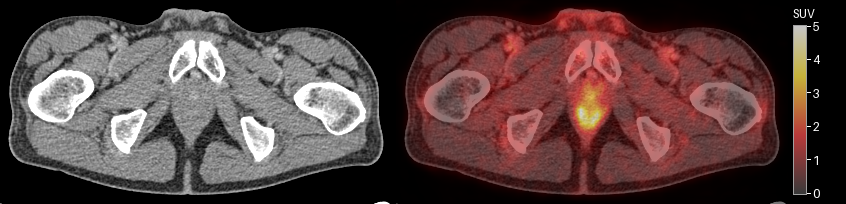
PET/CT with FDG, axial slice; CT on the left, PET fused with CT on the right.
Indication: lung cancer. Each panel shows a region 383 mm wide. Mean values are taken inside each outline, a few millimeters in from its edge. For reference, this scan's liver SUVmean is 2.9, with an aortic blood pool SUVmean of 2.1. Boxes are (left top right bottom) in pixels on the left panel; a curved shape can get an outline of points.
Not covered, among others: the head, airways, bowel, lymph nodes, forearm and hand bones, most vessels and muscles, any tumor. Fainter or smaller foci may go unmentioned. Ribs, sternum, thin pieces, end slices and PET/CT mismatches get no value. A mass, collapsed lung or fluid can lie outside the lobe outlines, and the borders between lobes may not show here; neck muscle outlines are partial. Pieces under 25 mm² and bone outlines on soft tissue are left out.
Pelvic level.
Left gluteus maximus, (204 137 360 182), SUVmean about 0.7. The right gluteus maximus is at (30 123 172 179), SUVmean about 0.6. The left iliopsoas is at (285 56 313 78), SUVmean about 0.8. Right iliopsoas (77 46 106 70): SUVmean about 0.9. Left ischium (241 117 273 161): SUVmean about 1.0. The left pubic bone is at (197 40 224 85), SUVmean about 1.4. Right ischium, (111 109 146 153), SUVmean about 1.0. Right hip bone (170 40 195 84): SUVmean about 1.5. Left femur, (294 82 365 134), SUVmean about 0.5. The right femur is at (28 70 93 122), SUVmean about 0.6.